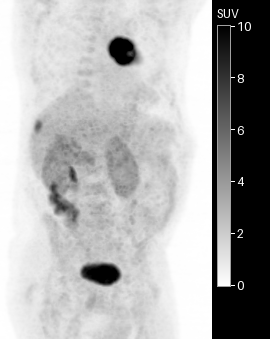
FDG PET maximum intensity projection (MIP), seen from 35° right of the front (right anterior oblique), shoulders to thighs, in inverted gray scale.
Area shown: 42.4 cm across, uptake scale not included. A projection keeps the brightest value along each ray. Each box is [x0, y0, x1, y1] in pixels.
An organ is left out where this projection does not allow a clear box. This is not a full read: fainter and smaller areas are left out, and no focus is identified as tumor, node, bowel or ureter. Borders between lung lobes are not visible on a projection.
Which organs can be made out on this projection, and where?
[{"structure": "right kidney", "location": "[36, 130, 84, 206]", "uptake": "peak SUV 8.2 in this picture"}, {"structure": "left kidney", "location": "[101, 133, 147, 203]", "uptake": "peak SUV 5.2 in this picture"}, {"structure": "urinary bladder", "location": "[78, 260, 123, 287]", "uptake": "peak above SUV 10, the top of the scale"}]
An area of increased uptake lies in the chest, left of the midline, covering [105, 35, 141, 67]; peak above SUV 10, the top of the scale.
There is also increased uptake at [48, 195, 80, 225], [74, 151, 91, 165], [34, 119, 43, 134] and [69, 183, 78, 191] on this projection (brightest of these: peak SUV 8.3 in this picture).